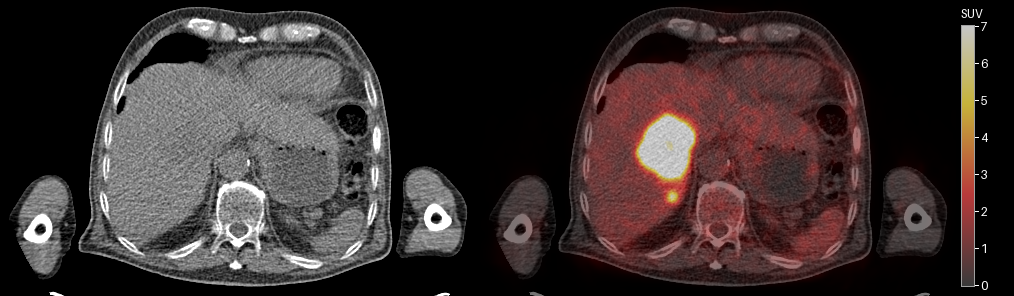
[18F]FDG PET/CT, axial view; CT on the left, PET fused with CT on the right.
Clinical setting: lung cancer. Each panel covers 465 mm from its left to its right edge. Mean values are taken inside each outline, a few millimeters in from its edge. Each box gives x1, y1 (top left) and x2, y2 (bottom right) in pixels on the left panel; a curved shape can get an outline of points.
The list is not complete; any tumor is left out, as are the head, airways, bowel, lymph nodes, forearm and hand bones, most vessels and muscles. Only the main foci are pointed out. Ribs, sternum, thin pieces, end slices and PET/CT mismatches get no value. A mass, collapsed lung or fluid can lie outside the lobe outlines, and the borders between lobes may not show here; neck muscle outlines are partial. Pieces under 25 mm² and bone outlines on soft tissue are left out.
Level of the lung bases and upper abdomen.
Structures:
Liver: x1=108 y1=63 x2=331 y2=243; SUVmean about 1.1
Right middle lobe: x1=129 y1=34 x2=205 y2=79; SUVmean about 0.2, well below the liver
Spleen: x1=311 y1=208 x2=362 y2=253 and x1=285 y1=214 x2=293 y2=223; SUVmean about 1.3, above the liver
Stomach: x1=257 y1=136 x2=338 y2=206; SUVmean about 0.6, below the liver
Myocardium: x1=305 y1=60 x2=341 y2=99
Left ventricle: x1=322 y1=71 x2=333 y2=84
Right ventricle: x1=248 y1=56 x2=322 y2=93; SUVmean about 0.8, below the liver
Aorta: x1=218 y1=150 x2=248 y2=178; SUVmean about 0.8, below the liver
Left deep back muscles: x1=242 y1=250 x2=287 y2=273; SUVmean about 0.6
Right deep back muscles: x1=183 y1=248 x2=231 y2=266; SUVmean about 0.6
Left humerus: x1=424 y1=203 x2=450 y2=231; SUVmean about 0.1
Right humerus: x1=24 y1=213 x2=51 y2=243; SUVmean about 0.3
Vertebrae (parts of two levels): x1=211 y1=182 x2=264 y2=253 and x1=231 y1=260 x2=241 y2=269; SUVmean about 1.2
Right ribs: x1=114 y1=73 x2=127 y2=103 and x1=105 y1=124 x2=111 y2=147 and x1=104 y1=157 x2=108 y2=178 and x1=101 y1=193 x2=108 y2=217 and x1=119 y1=237 x2=141 y2=253 and x1=168 y1=241 x2=201 y2=256
Left ribs: x1=365 y1=75 x2=375 y2=106 and x1=373 y1=128 x2=379 y2=152 and x1=372 y1=167 x2=377 y2=186 and x1=367 y1=202 x2=375 y2=223 and x1=342 y1=242 x2=360 y2=257 and x1=283 y1=254 x2=321 y2=267
Further areas of uptake in the abdomen or pelvis: x1=156 y1=114 x2=215 y2=180 and x1=188 y1=191 x2=197 y2=201; highest among them: peak over SUV 7, where the scale ends.